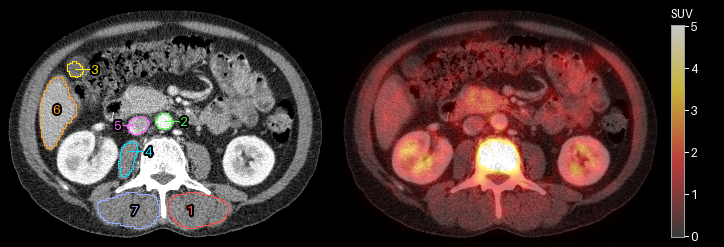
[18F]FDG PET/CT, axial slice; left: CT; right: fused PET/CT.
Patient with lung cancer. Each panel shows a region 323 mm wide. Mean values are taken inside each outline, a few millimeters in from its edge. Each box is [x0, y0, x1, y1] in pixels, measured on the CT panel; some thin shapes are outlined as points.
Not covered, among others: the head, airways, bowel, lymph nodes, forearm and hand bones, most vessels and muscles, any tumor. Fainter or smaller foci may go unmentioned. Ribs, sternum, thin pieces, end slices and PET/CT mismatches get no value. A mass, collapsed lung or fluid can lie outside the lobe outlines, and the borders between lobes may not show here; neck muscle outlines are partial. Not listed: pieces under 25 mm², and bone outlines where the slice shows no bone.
Abdomen.
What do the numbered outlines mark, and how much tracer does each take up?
1: left paraspinal muscles, mean SUV 0.8
2: aorta
3: gallbladder
4: right psoas muscle, mean SUV 0.8
5: IVC, mean SUV 1.3
6: liver
7: right paraspinal muscles, mean SUV 0.6
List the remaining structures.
Left kidney: [223, 135, 274, 185]; mean SUV 1.9
Right kidney: [57, 132, 117, 183]; mean SUV 2.1
Pancreas: [124, 87, 166, 112]; mean SUV 2.1
Left psoas muscle: [186, 143, 208, 177]; mean SUV 0.8
Vertebra: outline 161,138 173,140 180,147 188,177 209,190 207,194 202,189 185,185 167,189 163,200 165,216 161,214 160,192 154,186 147,189 143,183 117,193 118,187 140,174 141,153 146,144; above the display maximum of SUV 5